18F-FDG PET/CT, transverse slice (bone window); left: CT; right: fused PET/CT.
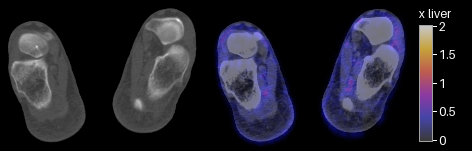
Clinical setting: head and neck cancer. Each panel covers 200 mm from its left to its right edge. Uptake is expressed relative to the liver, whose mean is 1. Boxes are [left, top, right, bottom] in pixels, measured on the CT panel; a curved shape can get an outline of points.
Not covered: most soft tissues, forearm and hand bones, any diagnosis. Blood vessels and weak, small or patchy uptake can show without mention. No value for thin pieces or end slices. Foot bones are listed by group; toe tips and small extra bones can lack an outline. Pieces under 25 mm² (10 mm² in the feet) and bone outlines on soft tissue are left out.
The slice passes through the ankles or feet.
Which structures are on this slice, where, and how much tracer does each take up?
Structures:
Left tarsal bones: [146, 17, 189, 100] and [133, 97, 144, 110]; about 0.1 x liver
Right tarsal bones: [12, 31, 51, 110]; about 0.1 x liver